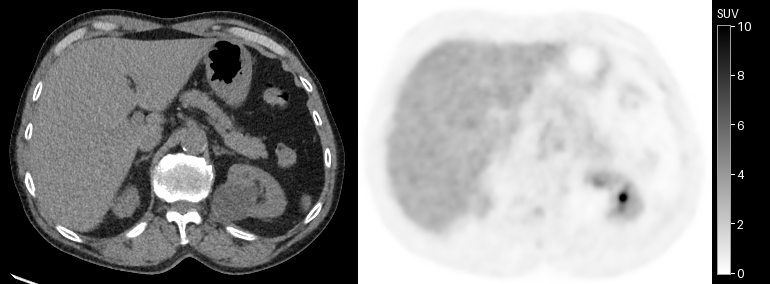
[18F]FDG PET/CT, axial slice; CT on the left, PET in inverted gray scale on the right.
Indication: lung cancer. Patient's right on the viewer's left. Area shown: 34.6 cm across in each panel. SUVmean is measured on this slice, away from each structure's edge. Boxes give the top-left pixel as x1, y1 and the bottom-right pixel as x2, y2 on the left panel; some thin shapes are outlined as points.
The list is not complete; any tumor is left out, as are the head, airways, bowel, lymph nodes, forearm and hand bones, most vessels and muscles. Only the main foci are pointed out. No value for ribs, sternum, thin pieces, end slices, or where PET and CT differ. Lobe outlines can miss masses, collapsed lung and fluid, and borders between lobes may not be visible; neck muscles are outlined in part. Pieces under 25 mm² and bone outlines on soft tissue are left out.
Abdominal level.
Anatomy and uptake:
- Left adrenal: x1=213 y1=146 x2=233 y2=156
- Right adrenal: x1=136 y1=154 x2=150 y2=165
- Left kidney: x1=222 y1=164 x2=285 y2=217; mean SUV 2.3
- Right kidney: x1=114 y1=187 x2=138 y2=217; mean SUV 2.4
- Liver: x1=31 y1=38 x2=216 y2=231; mean SUV 2.9
- Pancreas: outline 191,90 205,94 228,118 232,124 225,129 228,134 235,130 259,138 267,156 251,159 231,148 228,137 214,125 204,109 183,103 183,95; mean SUV 1.6
- Spleen: x1=300 y1=194 x2=312 y2=211
- Stomach with its contents: x1=203 y1=40 x2=252 y2=108; mean SUV 1.1
- Aorta: x1=180 y1=129 x2=207 y2=153; mean SUV 2.0
- IVC: x1=137 y1=132 x2=161 y2=151; mean SUV 2.0
- Portal or splenic vein: x1=131 y1=110 x2=142 y2=122 and x1=216 y1=127 x2=230 y2=145
- Left paraspinal muscles: x1=189 y1=223 x2=266 y2=263; mean SUV 0.6
- Right paraspinal muscles: x1=106 y1=223 x2=176 y2=260; mean SUV 0.6
- Vertebrae (parts of two levels): x1=163 y1=155 x2=204 y2=165 and x1=155 y1=187 x2=205 y2=202 and outline 172,213 182,216 191,213 196,219 196,221 190,220 184,225 184,236 187,241 185,243 181,242 179,225 174,220 169,219
- Right ribs: x1=33 y1=83 x2=41 y2=100 and x1=25 y1=124 x2=31 y2=139 and x1=25 y1=173 x2=33 y2=195 and x1=127 y1=223 x2=145 y2=236 and x1=57 y1=226 x2=80 y2=241
- Left ribs: x1=301 y1=78 x2=311 y2=91 and x1=313 y1=112 x2=321 y2=125 and x1=325 y1=150 x2=330 y2=166 and x1=305 y1=204 x2=320 y2=222 and x1=227 y1=227 x2=254 y2=239
Increased uptake in or close to the left kidney lies at x1=237 y1=179 x2=243 y2=184 and x1=259 y1=188 x2=271 y2=211; highest among them: peak above the display maximum of SUV 10.